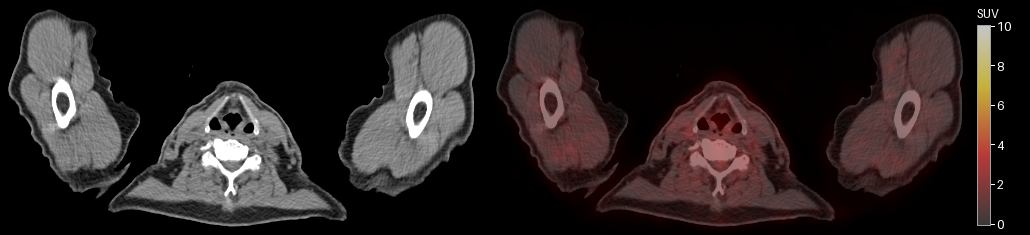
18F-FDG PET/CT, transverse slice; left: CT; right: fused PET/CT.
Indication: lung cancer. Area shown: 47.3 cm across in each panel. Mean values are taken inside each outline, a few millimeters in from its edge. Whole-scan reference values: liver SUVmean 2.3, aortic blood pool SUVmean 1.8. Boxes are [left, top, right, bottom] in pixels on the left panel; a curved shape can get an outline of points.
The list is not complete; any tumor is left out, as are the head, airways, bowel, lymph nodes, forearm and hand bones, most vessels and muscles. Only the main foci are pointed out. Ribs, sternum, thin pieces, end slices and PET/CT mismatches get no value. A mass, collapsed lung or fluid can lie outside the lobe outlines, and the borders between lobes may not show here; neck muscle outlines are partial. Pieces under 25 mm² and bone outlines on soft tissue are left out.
Level of the middle cervical spine.
Structures:
Left deep back muscles (part): [241, 186, 255, 199]
Right deep back muscles (part): [196, 181, 215, 197]
Left humerus: [407, 88, 432, 137]; SUVmean about 0.8
Right humerus: [52, 77, 74, 127]; SUVmean about 0.9
Cervical vertebrae (parts of two levels): [214, 140, 244, 159] and [201, 141, 212, 149] and [214, 144, 229, 159] and [234, 146, 247, 159] and outline 207,152 228,172 240,169 254,155 260,156 260,162 256,164 258,168 247,168 234,175 232,186 235,192 228,191 225,194 230,180 220,168 204,165 202,156